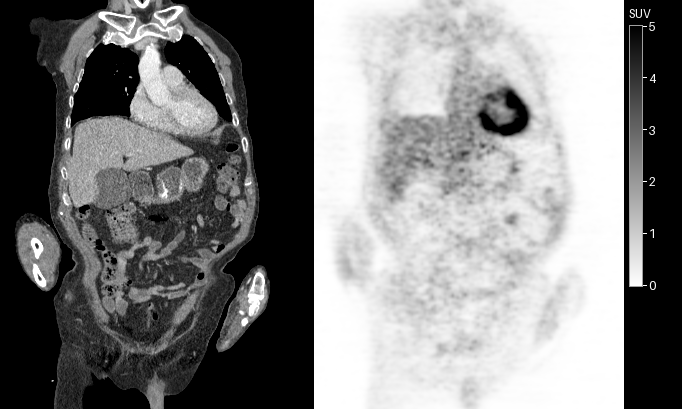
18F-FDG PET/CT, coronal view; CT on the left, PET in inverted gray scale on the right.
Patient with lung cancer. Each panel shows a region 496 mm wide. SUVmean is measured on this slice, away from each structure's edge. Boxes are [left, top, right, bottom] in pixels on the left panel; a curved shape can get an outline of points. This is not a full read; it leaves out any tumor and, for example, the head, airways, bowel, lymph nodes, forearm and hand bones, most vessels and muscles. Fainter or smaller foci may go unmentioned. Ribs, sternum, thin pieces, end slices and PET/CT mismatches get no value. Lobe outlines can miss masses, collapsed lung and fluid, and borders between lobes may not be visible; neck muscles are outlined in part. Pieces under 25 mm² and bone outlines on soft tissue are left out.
The plane lies in the front part of the trunk.
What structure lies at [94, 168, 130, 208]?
Gallbladder, SUVmean about 0.9.
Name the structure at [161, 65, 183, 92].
Main pulmonary artery, SUVmean about 1.3.
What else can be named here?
Sternum: [128, 22, 167, 42]
Liver: [68, 117, 192, 206]; SUVmean about 2.1
Right ribs: [103, 34, 113, 43] and [87, 49, 92, 55] and [78, 69, 83, 80] and [73, 83, 78, 92] and [70, 96, 73, 106] and [66, 117, 69, 127] and [65, 138, 69, 148] and [62, 168, 67, 178] and [63, 193, 66, 198]
Right atrium: [129, 84, 155, 123]; SUVmean about 1.9
Right lower lobe: [71, 78, 128, 124]; SUVmean about 0.6
Right middle lobe: [102, 76, 137, 110]; SUVmean about 0.6
Left upper lobe: outline 185,35 199,44 210,59 224,93 230,120 220,115 215,104 177,66 167,60 164,49 168,42 175,44; SUVmean about 0.6
Left clavicle: [154, 6, 181, 25]; SUVmean about 1.1
Aorta: [138, 46, 169, 103]; SUVmean about 1.7
Right upper lobe: [82, 44, 138, 81]; SUVmean about 0.5
Right ventricle: [147, 106, 175, 132]; SUVmean about 2.4
Right clavicle: [99, 12, 134, 34]; SUVmean about 1.1
Portal and splenic vein: [124, 153, 131, 156]
Myocardium: [165, 87, 217, 135]; SUVmean about 4.9
Left ribs: [194, 37, 201, 43] and [208, 54, 214, 62] and [218, 74, 224, 85] and [225, 94, 231, 103] and [232, 113, 238, 125] and [241, 138, 246, 151]
Stomach: [145, 157, 207, 203]; SUVmean about 1.2
Left ventricle: [178, 94, 210, 128] and [167, 99, 172, 105]; SUVmean about 3.7